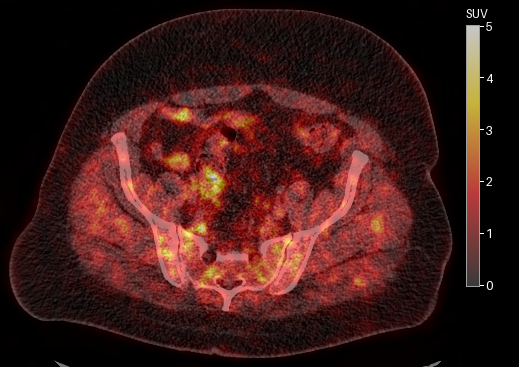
FDG PET/CT, axial slice; PET fused with CT.
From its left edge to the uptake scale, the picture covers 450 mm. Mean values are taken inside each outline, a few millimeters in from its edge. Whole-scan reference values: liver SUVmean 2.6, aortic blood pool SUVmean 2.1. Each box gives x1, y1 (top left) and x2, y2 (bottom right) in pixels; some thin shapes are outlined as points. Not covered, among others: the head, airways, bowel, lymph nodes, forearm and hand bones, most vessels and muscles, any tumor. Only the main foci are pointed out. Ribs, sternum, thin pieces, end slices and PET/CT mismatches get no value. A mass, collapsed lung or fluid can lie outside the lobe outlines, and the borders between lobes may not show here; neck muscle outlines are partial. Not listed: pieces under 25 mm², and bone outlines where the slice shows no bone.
Pelvic level.
Outlined structures:
- Left iliac artery: x1=276 y1=186 x2=283 y2=192
- Right iliac artery: x1=190 y1=176 x2=194 y2=181
- Left iliac vein: x1=272 y1=202 x2=285 y2=218
- Right iliac vein: x1=187 y1=189 x2=197 y2=203
- Left deep back muscles: x1=235 y1=293 x2=263 y2=314; SUVmean 1.1
- Right deep back muscles: x1=192 y1=290 x2=220 y2=308; SUVmean 1.5
- Left gluteus maximus: x1=284 y1=255 x2=396 y2=312; SUVmean 1.2
- Right gluteus maximus: outline 73,235 82,235 109,247 142,267 169,287 180,299 179,305 158,305 87,271 73,248; SUVmean 1.0
- Left gluteus medius: x1=309 y1=173 x2=406 y2=269; SUVmean 1.4
- Right gluteus medius: x1=70 y1=158 x2=154 y2=260; SUVmean 1.6
- Left gluteus minimus: outline 364,172 368,173 369,186 362,209 351,220 338,225 352,208
- Right gluteus minimus: outline 107,150 114,153 123,194 143,220 133,217 119,205 104,178 103,156; SUVmean 0.9
- Left iliopsoas: x1=283 y1=158 x2=351 y2=228; SUVmean 1.3
- Right iliopsoas: x1=130 y1=155 x2=185 y2=218; SUVmean 1.2
- Left ilium: outline 355,150 366,155 366,163 360,170 348,211 317,235 295,285 282,294 273,294 273,283 286,260 289,236 315,226 331,215 346,197; SUVmean 1.8
- Right ilium: outline 118,132 126,138 134,191 153,213 174,224 179,241 177,255 185,279 180,286 173,285 164,277 152,226 127,198 121,185 118,153 112,141 112,136; SUVmean 1.8
- Sacrum: x1=178 y1=230 x2=288 y2=311; SUVmean 2.1
Further areas of uptake in the abdomen or pelvis: x1=209 y1=173 x2=217 y2=182; peak above SUV 5, the top of the scale.